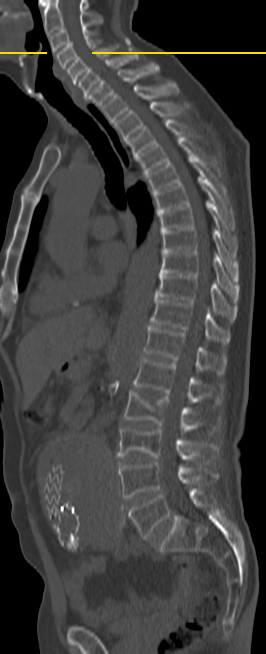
Sagittal CT along the spine; the yellow line, broken over the vertebra, marks the level of the next picture.
The line runs through the body of C4.
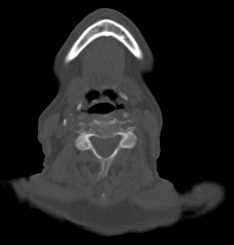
Axial CT, bone window.
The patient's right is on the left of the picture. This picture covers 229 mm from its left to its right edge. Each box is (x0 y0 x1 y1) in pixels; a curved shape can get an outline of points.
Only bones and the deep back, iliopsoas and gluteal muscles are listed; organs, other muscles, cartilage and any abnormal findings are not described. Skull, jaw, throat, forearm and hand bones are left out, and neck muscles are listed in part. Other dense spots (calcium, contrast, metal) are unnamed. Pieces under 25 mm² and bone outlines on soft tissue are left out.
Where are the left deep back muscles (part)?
At (113 176 127 192).
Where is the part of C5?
At (90 146 118 179).
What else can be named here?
C4 vertebra: (76 118 136 149)